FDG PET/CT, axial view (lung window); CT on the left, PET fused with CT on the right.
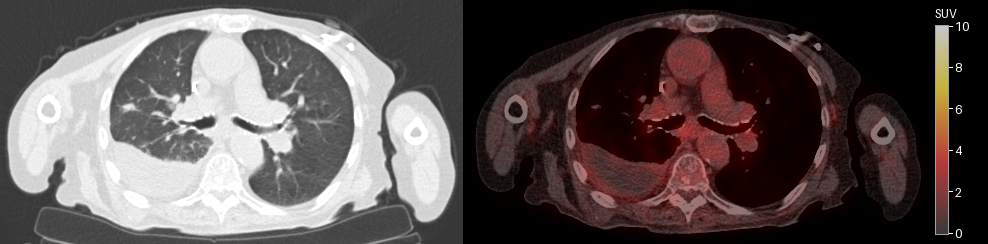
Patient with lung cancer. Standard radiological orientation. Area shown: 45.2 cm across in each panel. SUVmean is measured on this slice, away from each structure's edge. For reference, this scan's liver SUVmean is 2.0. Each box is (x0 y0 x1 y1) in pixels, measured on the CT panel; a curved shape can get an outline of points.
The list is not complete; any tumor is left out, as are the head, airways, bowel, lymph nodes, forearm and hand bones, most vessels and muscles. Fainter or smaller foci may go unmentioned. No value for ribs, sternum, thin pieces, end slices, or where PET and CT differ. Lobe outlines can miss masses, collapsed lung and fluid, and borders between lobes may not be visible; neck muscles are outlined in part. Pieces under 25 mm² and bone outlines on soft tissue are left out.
The slice passes through the chest.
| Structure | Location | Uptake |
|---|---|---|
| left lower lobe | (249 139 339 206) | SUVmean 0.6, well below the liver |
| right lower lobe | (140 133 212 163) | - |
| left upper lobe | (243 28 354 167) | SUVmean 0.4, well below the liver |
| right upper lobe | (110 28 208 154) | SUVmean 0.5, well below the liver |
| aorta | (201 39 242 77) and (229 131 262 167) | SUVmean 1.9, similar to the liver |
| pulmonary artery | (235 73 265 123) and (190 99 211 114) and (280 138 288 149) | SUVmean 2.0, similar to the liver |
| left deep back muscles | (226 208 262 224) | SUVmean 1.1 |
| right deep back muscles | (180 207 216 223) | SUVmean 1.1 |
| left humerus | (404 117 427 144) | SUVmean 0.4 |
| right humerus | (38 95 59 122) | SUVmean 0.4 |
| sternum | (218 16 249 31) | - |
| vertebrae (parts of two levels) | (203 154 240 189) and (206 195 217 201) and (224 196 237 203) and (204 199 237 220) | SUVmean 1.8 |
| right ribs | (124 41 146 66) and (101 90 111 109) and (100 128 106 147) and (107 162 119 183) and (174 185 205 205) and (126 192 148 206) | - |
| left ribs | (304 36 323 50) and (341 67 353 84) and (355 108 360 126) and (347 145 357 167) and (310 184 337 211) and outline 240,187 256,201 283,212 268,214 252,207 239,198 237,190 | - |
Focal uptake in the chest, near the midline, at (212 127 223 135): peak SUV 3.2 in this picture.